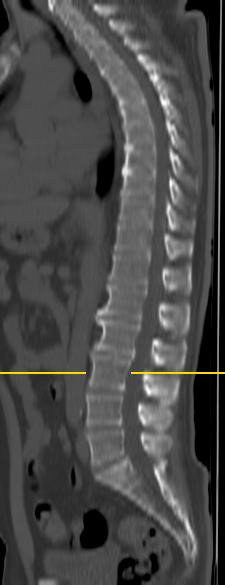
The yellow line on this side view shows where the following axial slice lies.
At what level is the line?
The slice is at L3.
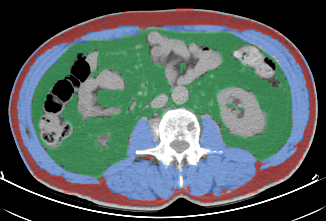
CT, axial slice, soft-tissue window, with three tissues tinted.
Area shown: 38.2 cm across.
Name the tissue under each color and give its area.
Red: subcutaneous fat, 102 cm²
Green: visceral fat, 223 cm²
Blue: skeletal muscle, 172 cm²